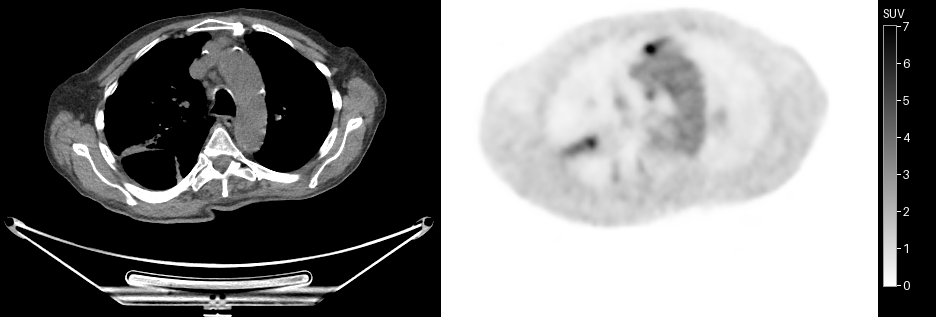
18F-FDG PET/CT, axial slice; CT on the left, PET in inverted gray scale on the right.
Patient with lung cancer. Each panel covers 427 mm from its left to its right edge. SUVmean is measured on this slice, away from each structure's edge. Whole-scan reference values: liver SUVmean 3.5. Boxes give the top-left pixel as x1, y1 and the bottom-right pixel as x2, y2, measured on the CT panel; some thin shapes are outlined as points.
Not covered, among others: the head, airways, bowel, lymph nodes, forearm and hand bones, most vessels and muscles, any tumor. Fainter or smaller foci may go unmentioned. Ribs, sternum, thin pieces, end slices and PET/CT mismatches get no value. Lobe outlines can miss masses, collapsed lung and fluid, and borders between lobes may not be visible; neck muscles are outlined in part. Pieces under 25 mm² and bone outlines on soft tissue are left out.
The slice passes through the chest.
The left lower lobe is at x1=254 y1=139 x2=302 y2=171, SUVmean 0.8, well below the liver. Right lower lobe, x1=121 y1=132 x2=206 y2=189, SUVmean 0.9, well below the liver. Left upper lobe, x1=247 y1=32 x2=333 y2=163, SUVmean 0.7, well below the liver. Right upper lobe x1=104 y1=33 x2=213 y2=155: SUVmean 0.7, well below the liver. The aorta is at x1=221 y1=52 x2=266 y2=151, SUVmean 3.1, similar to the liver. The left deep back muscles are at x1=229 y1=177 x2=253 y2=194, SUVmean 1.6. Right deep back muscles, x1=195 y1=180 x2=219 y2=199, SUVmean 1.6. Left scapula: outline 353,118 360,118 360,124 346,134 339,154 323,166 315,185 310,186 310,181 314,175 338,151 346,126. Right scapula at outline 74,144 85,145 97,171 108,181 125,189 135,203 129,203 127,196 118,187 104,181 94,170 89,159 74,150. Sternum: x1=188 y1=19 x2=235 y2=31. Vertebrae (parts of two levels) x1=205 y1=127 x2=236 y2=156 and x1=229 y1=162 x2=238 y2=171 and x1=192 y1=164 x2=217 y2=189 and x1=237 y1=169 x2=255 y2=180 and x1=222 y1=179 x2=226 y2=195: SUVmean 2.3. Right ribs at x1=135 y1=41 x2=156 y2=59 and x1=105 y1=83 x2=116 y2=98 and x1=96 y1=112 x2=103 y2=131 and x1=101 y1=146 x2=115 y2=169 and outline 201,154 206,158 204,165 190,185 176,195 162,201 149,201 131,189 165,192 189,174. Left ribs: x1=259 y1=27 x2=293 y2=46 and x1=317 y1=64 x2=329 y2=76 and x1=332 y1=93 x2=340 y2=110 and x1=319 y1=131 x2=335 y2=157 and outline 238,153 269,170 292,175 295,178 293,181 259,178 246,163 238,159.
A focus of increased uptake lies in the chest, near the midline, next to the right upper lobe, at x1=204 y1=44 x2=215 y2=54; peak above SUV 7, the top of the scale. There is a focus of increased uptake in the chest, right of the midline, next to the right upper lobe and the right lower lobe (peak SUV 5.9 in this picture), at x1=146 y1=140 x2=153 y2=146.